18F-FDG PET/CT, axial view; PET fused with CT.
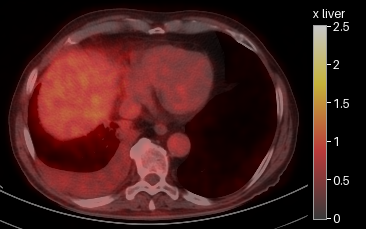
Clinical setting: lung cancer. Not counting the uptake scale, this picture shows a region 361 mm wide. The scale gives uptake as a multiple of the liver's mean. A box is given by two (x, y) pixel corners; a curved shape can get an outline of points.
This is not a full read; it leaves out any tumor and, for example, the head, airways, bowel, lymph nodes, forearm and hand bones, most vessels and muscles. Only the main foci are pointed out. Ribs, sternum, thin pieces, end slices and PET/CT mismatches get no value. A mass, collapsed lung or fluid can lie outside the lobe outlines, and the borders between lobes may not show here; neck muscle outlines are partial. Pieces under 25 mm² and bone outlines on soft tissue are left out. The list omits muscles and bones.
Level of the lung bases and upper abdomen.
| Structure | Location | Uptake |
|---|---|---|
| liver | (38, 52)-(117, 137) | here 1.0 times the whole liver's mean |
| left lower lobe | (178, 74)-(276, 196) | mean uptake 0.2 times the liver's |
| right lower lobe | outline (35, 89) (33, 120) (54, 142) (65, 146) (96, 135) (105, 143) (103, 148) (107, 150) (111, 145) (108, 139) (114, 137) (113, 143) (116, 147) (104, 165) (94, 170) (75, 170) (51, 166) (40, 158) (29, 126) (29, 106) | mean uptake 0.4 times the liver's |
| left upper lobe | (220, 33)-(267, 77) | mean uptake 0.1 times the liver's |
| myocardium | outline (194, 52) (202, 53) (210, 59) (214, 68) (214, 79) (204, 105) (189, 116) (179, 117) (160, 103) (157, 87) (181, 60) | mean uptake 0.5 times the liver's |
| right atrium | (121, 72)-(149, 104) | mean uptake 0.7 times the liver's |
| left ventricle | (166, 58)-(208, 107) | mean uptake 0.6 times the liver's |
| right ventricle | (132, 45)-(193, 87) | mean uptake 0.6 times the liver's |
| aorta | (167, 132)-(190, 156) | mean uptake 0.7 times the liver's |
| inferior vena cava | (120, 101)-(140, 118) | - |